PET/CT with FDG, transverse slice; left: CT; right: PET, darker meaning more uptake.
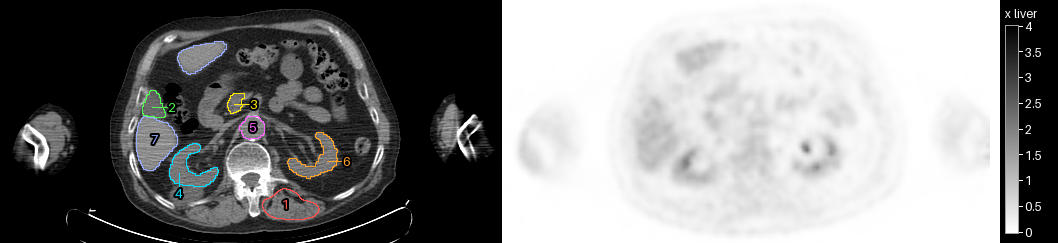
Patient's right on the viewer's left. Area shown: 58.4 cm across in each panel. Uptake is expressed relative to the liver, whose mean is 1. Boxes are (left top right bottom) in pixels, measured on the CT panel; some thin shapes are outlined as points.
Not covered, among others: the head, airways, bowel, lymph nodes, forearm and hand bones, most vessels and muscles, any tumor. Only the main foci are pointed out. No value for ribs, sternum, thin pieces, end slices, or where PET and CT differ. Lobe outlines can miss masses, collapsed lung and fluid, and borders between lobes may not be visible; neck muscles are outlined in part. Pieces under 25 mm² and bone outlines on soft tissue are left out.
Abdomen.
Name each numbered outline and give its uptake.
1: left paraspinal muscles, about 0.3 x liver
2: gallbladder, about 0.8 x liver
3: pancreas, about 0.6 x liver
4: right kidney, about 1.1 x liver
5: aorta, about 0.7 x liver
6: left kidney, about 1.0 x liver
7: liver, here 0.9 times the whole liver's mean
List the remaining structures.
Stomach with its contents: (207 71 235 96)
IVC: (222 122 229 129)
Right paraspinal muscles: (190 198 246 224); about 0.4 x liver
Right psoas muscle: (224 176 227 181)
Left humerus: outline 472,115 474,116 471,119 479,126 464,141 464,144 468,147 466,156 460,148 457,131 and (470 144 474 153)
Right humerus: (23 125 48 166); about 0.2 x liver
Vertebrae (parts of two levels): (226 143 286 199) and (240 186 265 216); about 0.7 x liver
Right ribs: (137 95 144 103) and (128 117 136 132) and (130 153 139 177) and (155 195 173 208) and (189 200 204 206)
Left ribs: (358 87 367 98) and (371 109 378 122) and (373 146 383 166) and (334 188 354 199)